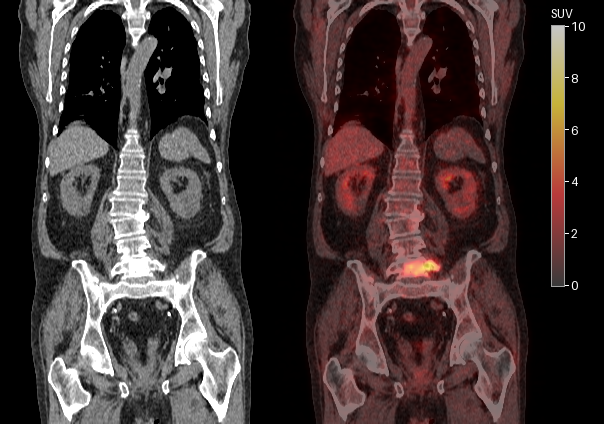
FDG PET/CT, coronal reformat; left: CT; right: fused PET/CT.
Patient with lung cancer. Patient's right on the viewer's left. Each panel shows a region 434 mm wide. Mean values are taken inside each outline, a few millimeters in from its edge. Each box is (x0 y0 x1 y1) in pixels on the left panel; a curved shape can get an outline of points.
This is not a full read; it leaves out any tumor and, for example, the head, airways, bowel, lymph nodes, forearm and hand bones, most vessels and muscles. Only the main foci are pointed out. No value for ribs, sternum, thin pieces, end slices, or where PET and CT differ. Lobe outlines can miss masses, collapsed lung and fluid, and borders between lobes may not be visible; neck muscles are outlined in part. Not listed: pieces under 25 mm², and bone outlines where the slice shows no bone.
The plane lies in the back part of the trunk.
Left kidney (159 167 201 217): SUVmean 2.1. Right kidney (60 165 98 215): SUVmean 2.2. Liver (49 124 108 175): SUVmean 2.1. Left lower lobe, (145 53 205 138), SUVmean 0.5. Right lower lobe (58 66 119 147): SUVmean 0.5. The left upper lobe is at (148 8 203 97), SUVmean 0.5. Right upper lobe (70 11 124 83): SUVmean 0.3. Spleen, (159 128 208 162), SUVmean 1.2. The aorta is at (126 38 156 112), SUVmean 1.6. Pulmonary artery at (163 69 170 76). Left gluteus medius (197 261 238 342): SUVmean 0.9. Right gluteus medius, (43 268 81 363), SUVmean 0.8. The left gluteus minimus is at outline 198,298 207,311 208,320 218,334 221,344 216,344 208,335 196,309, SUVmean 1.2. The right gluteus minimus is at outline 82,313 83,331 81,332 78,348 71,354 60,357 70,346 79,327, SUVmean 1.2. The left psoas is at (150 195 171 249), SUVmean 0.9. The left iliacus is at (179 265 182 271). Right psoas (93 195 109 256): SUVmean 0.9. Left ilium and acetabulum, (173 250 205 367), SUVmean 1.1. Left inferior pubic (ischiopubic) ramus and ischium at (161 379 168 393). The right ilium and acetabulum are at (72 259 113 376), SUVmean 1.0. Right inferior pubic (ischiopubic) ramus and ischium at (119 381 128 397). The sacrum is at (99 278 174 309), SUVmean 1.4. Left femur (184 338 239 421): SUVmean 0.8. The right femur is at (48 358 89 421) and (80 351 94 365), SUVmean 0.8. The left scapula is at outline 193,0 219,0 222,4 217,19 218,80 221,86 221,102 219,104 216,102 217,68 214,30 208,15 197,7, SUVmean 0.7. Right scapula, outline 53,0 59,0 60,2 75,0 75,3 73,7 59,17 53,26 49,66 51,98 50,102 48,102 46,94 49,83 48,54, SUVmean 0.7. Vertebrae (parts of 11 levels), (117 0 150 14) and (126 15 144 27) and (129 30 142 42) and (128 129 136 132) and (122 135 142 151) and (118 154 144 173) and (115 176 146 196) and (109 199 144 215) and (110 216 144 237) and (117 236 149 258) and (112 257 158 279), SUVmean 1.6 away from the focus. The right ribs are at outline 99,0 116,0 116,3 102,3 101,5 98,5 97,7 90,10 84,16 86,9 91,4 94,4 and (123 13 124 18) and (71 26 77 37) and (65 43 69 52) and (62 58 66 67) and (61 71 66 80) and (60 84 64 95) and (59 101 62 112) and (52 126 56 134) and (45 158 48 168) and (43 193 46 200). Left ribs at (163 0 188 12) and (146 11 149 18) and (190 21 198 33) and (198 39 202 50) and (200 56 203 65) and (203 73 207 82) and (204 88 208 97) and (206 107 210 117) and (210 129 214 140) and (217 161 221 172) and (222 197 224 203).
Increased uptake in or close to the left kidney lies at (170 176 176 181); peak SUV 4.8 in this picture.
A focus of increased uptake lies at the edge of the spine, at (129 261 163 275); peak SUV 7.1 in this picture.